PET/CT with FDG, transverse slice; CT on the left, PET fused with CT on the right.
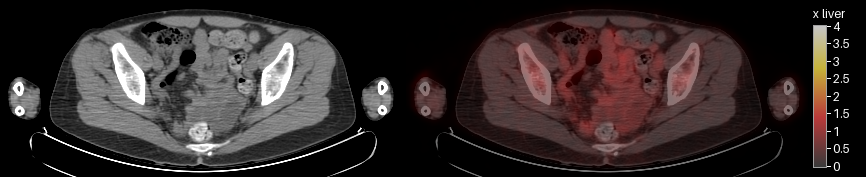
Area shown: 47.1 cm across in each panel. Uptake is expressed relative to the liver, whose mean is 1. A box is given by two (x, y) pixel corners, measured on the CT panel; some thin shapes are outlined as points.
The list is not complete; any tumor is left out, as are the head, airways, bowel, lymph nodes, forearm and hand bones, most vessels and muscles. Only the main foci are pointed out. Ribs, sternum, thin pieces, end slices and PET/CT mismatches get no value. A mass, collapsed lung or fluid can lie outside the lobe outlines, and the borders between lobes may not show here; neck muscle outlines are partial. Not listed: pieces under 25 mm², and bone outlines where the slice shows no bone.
Pelvic level.
Outlined structures:
- Left external iliac artery: (250, 53)-(256, 59)
- Right external iliac artery: (153, 54)-(158, 59)
- Left external iliac vein: (247, 59)-(255, 71)
- Right external iliac vein: (153, 59)-(162, 70)
- Left gluteus maximus: outline (323, 93) (327, 110) (320, 119) (248, 147) (232, 146) (246, 130) (306, 98); mean uptake 0.2 times the liver's
- Right gluteus maximus: outline (82, 92) (152, 124) (175, 142) (180, 150) (170, 150) (89, 123) (79, 111); mean uptake 0.2 times the liver's
- Left gluteus medius: (285, 44)-(331, 102); mean uptake 0.2 times the liver's
- Right gluteus medius: (74, 47)-(107, 97); mean uptake 0.3 times the liver's
- Left gluteus minimus: outline (305, 45) (312, 46) (309, 66) (293, 92) (282, 99) (296, 67) (298, 52); mean uptake 0.2 times the liver's
- Right gluteus minimus: outline (94, 46) (100, 46) (106, 52) (123, 94) (112, 87) (96, 68); mean uptake 0.3 times the liver's
- Left iliopsoas: outline (291, 30) (299, 34) (298, 38) (284, 43) (267, 65) (259, 66) (256, 57) (260, 51); mean uptake 0.3 times the liver's
- Right iliopsoas: outline (109, 33) (118, 34) (145, 50) (150, 56) (149, 66) (140, 68) (121, 44) (105, 38); mean uptake 0.3 times the liver's
- Left ilium: (261, 43)-(293, 104); mean uptake 0.6 times the liver's
- Right ilium: (111, 43)-(144, 104); mean uptake 0.6 times the liver's
- Coccyx or lowest sacrum: (187, 142)-(227, 153)